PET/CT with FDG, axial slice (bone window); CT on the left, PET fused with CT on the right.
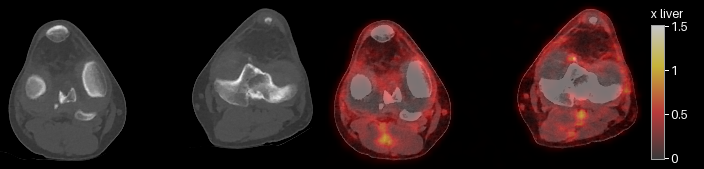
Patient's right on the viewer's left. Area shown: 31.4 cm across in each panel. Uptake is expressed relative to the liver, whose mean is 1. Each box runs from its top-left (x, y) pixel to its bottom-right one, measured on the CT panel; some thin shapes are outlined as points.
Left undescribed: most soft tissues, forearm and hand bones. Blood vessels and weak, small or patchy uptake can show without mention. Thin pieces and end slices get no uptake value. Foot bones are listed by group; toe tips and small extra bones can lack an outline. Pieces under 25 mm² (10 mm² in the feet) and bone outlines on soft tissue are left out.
Level of the knees.
Left femur at (221, 51) to (237, 70). Right femur (76, 59) to (106, 99) and (26, 69) to (51, 102): about 0.1 x liver. Left kneecap at (264, 16) to (272, 22). Right kneecap, (46, 23) to (68, 41), about 0.1 x liver. Left tibia, (215, 57) to (295, 105), about 0.1 x liver. Right tibia at (49, 86) to (98, 119).